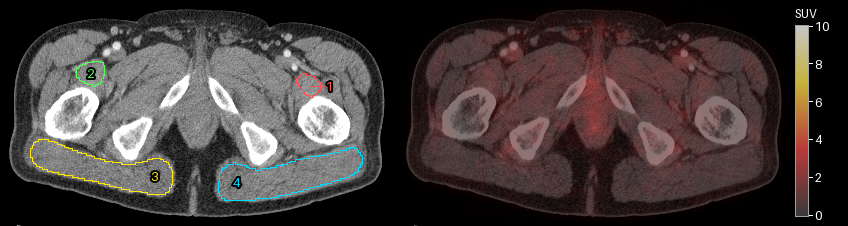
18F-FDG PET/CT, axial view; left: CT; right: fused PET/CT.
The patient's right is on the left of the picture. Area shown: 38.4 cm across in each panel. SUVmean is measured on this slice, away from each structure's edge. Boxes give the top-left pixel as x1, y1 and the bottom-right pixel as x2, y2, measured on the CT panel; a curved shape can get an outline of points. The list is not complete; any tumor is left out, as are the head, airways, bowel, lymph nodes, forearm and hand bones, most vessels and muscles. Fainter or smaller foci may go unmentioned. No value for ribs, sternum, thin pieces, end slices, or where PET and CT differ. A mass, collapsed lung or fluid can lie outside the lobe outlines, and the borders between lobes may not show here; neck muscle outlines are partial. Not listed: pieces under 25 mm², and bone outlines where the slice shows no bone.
Pelvic level.
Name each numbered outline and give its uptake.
1: left iliopsoas, SUVmean about 1.0
2: right iliopsoas, SUVmean about 1.0
3: right gluteus maximus, SUVmean about 0.5
4: left gluteus maximus, SUVmean about 0.6
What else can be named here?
Left ischium: x1=238 y1=121 x2=277 y2=164; SUVmean about 0.9
Left inferior pubic (ischiopubic) ramus: x1=207 y1=76 x2=238 y2=121; SUVmean about 1.0
Right ischium: x1=113 y1=118 x2=152 y2=160; SUVmean about 0.9
Right inferior pubic (ischiopubic) ramus: x1=159 y1=75 x2=189 y2=109; SUVmean about 1.1
Left femur: x1=297 y1=96 x2=350 y2=144; SUVmean about 0.6
Right femur: x1=44 y1=87 x2=98 y2=139; SUVmean about 0.5